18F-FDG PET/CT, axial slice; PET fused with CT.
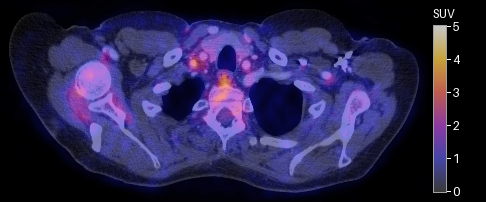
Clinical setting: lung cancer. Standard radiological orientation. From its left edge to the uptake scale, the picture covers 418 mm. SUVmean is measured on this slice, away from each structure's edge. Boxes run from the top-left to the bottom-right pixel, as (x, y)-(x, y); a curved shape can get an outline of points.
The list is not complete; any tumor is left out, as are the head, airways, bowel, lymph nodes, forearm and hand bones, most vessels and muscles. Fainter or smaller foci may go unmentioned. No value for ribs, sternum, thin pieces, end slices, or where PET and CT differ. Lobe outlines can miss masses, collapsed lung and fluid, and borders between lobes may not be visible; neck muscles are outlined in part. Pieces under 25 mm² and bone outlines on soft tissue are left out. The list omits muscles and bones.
Level of the thoracic inlet.
On this slice:
Left upper lobe: (250, 78)-(303, 134); SUVmean 0.5
Right upper lobe: (162, 78)-(203, 119)
Left thyroid lobe: (226, 36)-(251, 61)
Right thyroid lobe: (202, 35)-(225, 61); SUVmean 1.5